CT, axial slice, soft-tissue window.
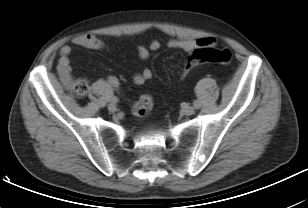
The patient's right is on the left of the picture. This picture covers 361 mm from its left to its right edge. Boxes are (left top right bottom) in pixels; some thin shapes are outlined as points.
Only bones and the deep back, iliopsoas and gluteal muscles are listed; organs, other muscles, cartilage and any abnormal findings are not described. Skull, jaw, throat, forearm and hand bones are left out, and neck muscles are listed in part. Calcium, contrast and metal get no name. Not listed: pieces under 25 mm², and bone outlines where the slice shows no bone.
Pelvis.
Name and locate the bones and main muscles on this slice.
Left ilium: outline 251,56 259,58 260,65 250,101 228,126 209,161 198,173 191,175 190,164 198,148 201,117 216,114 230,103. The right ilium is at outline 42,65 61,103 78,118 96,120 95,129 99,142 111,165 109,175 92,162 75,134 46,106 29,80 30,73. The sacrum is at (96 119 200 182). Left deep back muscles at (163 177 179 186). Right deep back muscles: (120 175 143 187). Left gluteus maximus: outline 258,138 263,138 265,144 255,157 210,183 193,185 226,152. The right gluteus maximus is at outline 38,145 79,158 112,185 95,185 46,164 37,154. Left gluteus medius: outline 270,81 278,92 278,108 273,123 267,129 221,149 224,138 260,106. The right gluteus medius is at (21 99 79 151). Left gluteus minimus: outline 260,69 266,78 260,100 249,115 234,124 234,120 253,96. Right gluteus minimus at outline 31,89 65,128 42,114 34,101. The left iliopsoas is at (194 61 246 113). Right iliopsoas: (53 82 112 117).